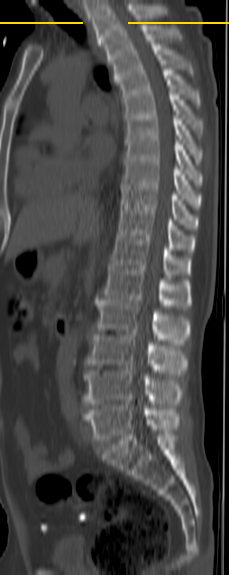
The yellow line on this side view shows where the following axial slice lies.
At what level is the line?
The slice is at T2.
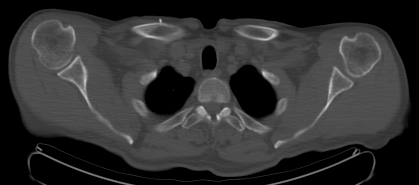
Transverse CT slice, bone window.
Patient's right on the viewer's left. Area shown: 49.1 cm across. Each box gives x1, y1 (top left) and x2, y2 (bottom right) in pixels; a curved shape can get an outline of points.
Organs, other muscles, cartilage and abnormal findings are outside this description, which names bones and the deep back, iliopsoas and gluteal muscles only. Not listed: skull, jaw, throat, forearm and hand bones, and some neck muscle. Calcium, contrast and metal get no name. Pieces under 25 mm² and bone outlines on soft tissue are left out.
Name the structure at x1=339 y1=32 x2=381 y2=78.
Left humerus.
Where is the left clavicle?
At x1=240 y1=26 x2=277 y2=40.
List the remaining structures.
Left 3rd rib: outline 234,107 267,127 268,130 258,132 246,127 234,111
Right deep back muscles: x1=178 y1=123 x2=207 y2=146
T2 vertebra: x1=198 y1=78 x2=229 y2=102
Right scapula: outline 77,55 88,70 86,88 91,104 113,127 128,134 132,139 131,143 97,119 78,88 58,75 58,71
Right 1st rib: x1=140 y1=71 x2=155 y2=85
Left deep back muscles: x1=216 y1=124 x2=240 y2=146
Right humerus: x1=31 y1=20 x2=75 y2=70
Left 1st rib: x1=262 y1=70 x2=278 y2=85
Left scapula: outline 335,66 352,79 352,85 340,92 301,136 276,147 278,140 286,139 307,127 318,115 326,103 328,81
Part of T3: x1=217 y1=108 x2=243 y2=130 and x1=182 y1=106 x2=206 y2=127
Right 2nd rib: x1=133 y1=99 x2=147 y2=116
Right clavicle: x1=133 y1=21 x2=181 y2=40
Left 2nd rib: x1=276 y1=99 x2=285 y2=114
Right 3rd rib: outline 191,107 192,109 181,123 164,131 158,130 157,126